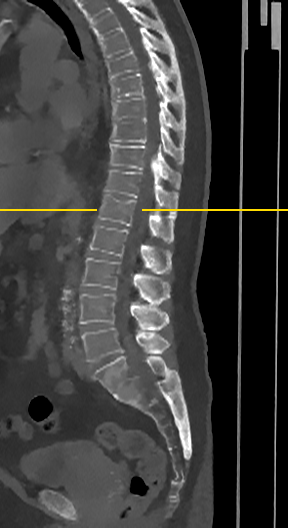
Sagittal CT along the spine; the yellow line, broken over the vertebra, marks the level of the next picture.
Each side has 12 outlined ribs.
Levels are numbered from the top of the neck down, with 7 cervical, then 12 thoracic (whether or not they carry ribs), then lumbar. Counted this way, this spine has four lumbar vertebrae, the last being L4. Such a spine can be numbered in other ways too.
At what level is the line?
The line runs through the body of T12.
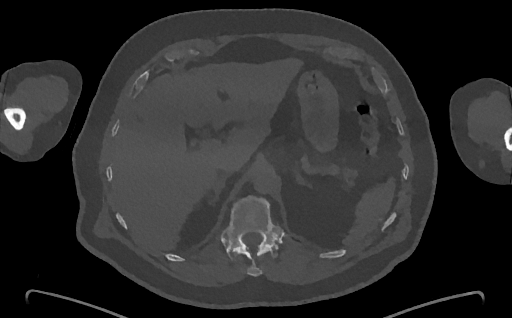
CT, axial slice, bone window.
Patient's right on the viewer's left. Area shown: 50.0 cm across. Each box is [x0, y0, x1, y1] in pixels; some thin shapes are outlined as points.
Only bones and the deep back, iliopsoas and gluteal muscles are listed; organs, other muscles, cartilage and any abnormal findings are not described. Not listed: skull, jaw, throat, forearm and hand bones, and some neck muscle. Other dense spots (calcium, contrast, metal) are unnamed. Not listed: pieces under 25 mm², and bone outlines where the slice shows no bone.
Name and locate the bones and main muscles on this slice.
| Structure | Location |
|---|---|
| part of T11 | [247, 268, 261, 276] and [258, 248, 268, 254] and [238, 251, 249, 256] |
| T12 vertebra | [224, 196, 278, 258] |
| left humerus | [505, 126, 511, 152] |
| right humerus | [3, 107, 25, 130] |
| left deep back muscles | [261, 249, 325, 282] |
| right deep back muscles | [177, 252, 245, 282] |
| right ribs | [131, 81, 142, 97] and [112, 121, 119, 136] and [106, 166, 111, 180] and [117, 214, 126, 230] and [166, 254, 185, 260] |
| left ribs | [378, 80, 387, 93] and [397, 118, 404, 134] and [403, 164, 408, 179] and [381, 214, 396, 231] and [320, 250, 344, 257] |